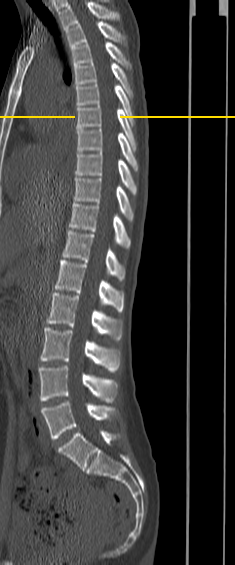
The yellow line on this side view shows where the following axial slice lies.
The line runs through the body of T7.
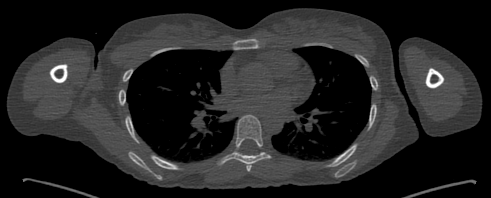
CT, axial slice, bone window.
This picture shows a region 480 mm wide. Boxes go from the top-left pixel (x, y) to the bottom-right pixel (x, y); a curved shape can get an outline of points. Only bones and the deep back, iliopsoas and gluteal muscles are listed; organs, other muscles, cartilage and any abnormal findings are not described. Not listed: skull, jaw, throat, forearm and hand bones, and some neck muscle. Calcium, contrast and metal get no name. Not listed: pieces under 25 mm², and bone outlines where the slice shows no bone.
The part of T6 is at (246, 165) to (251, 171). T7 vertebra at (235, 115) to (262, 146) and (218, 152) to (270, 164). The left 3rd rib is at (305, 42) to (331, 47). Left 4th rib: (354, 55) to (368, 66). Left 5th rib: (369, 76) to (378, 89). Left 6th rib: (368, 104) to (376, 129). The left 7th rib is at (326, 144) to (356, 166). Right 3rd rib: (151, 47) to (181, 55). Right 4th rib: (123, 68) to (133, 81). The right 5th rib is at (118, 90) to (125, 104). Right 6th rib: (126, 116) to (137, 141). Right 7th rib: (151, 155) to (177, 169). Sternum: (233, 38) to (259, 49). Left humerus at (425, 68) to (444, 88). Right humerus at (49, 64) to (67, 83). The left scapula is at (335, 161) to (355, 176). Right scapula at (129, 152) to (161, 179). Left deep back muscles at (254, 161) to (291, 177). Right deep back muscles at (209, 161) to (244, 177).